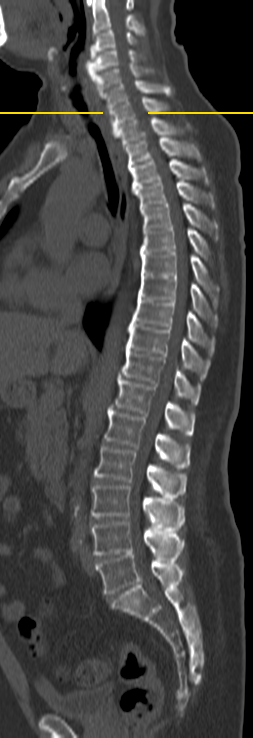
The yellow line on this side view shows where the following axial slice lies.
The line crosses the C7 vertebral body.
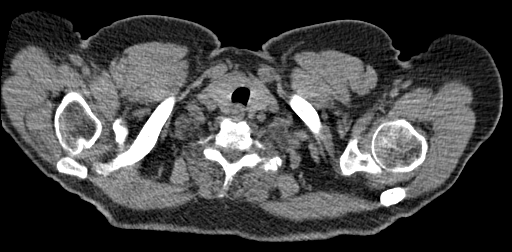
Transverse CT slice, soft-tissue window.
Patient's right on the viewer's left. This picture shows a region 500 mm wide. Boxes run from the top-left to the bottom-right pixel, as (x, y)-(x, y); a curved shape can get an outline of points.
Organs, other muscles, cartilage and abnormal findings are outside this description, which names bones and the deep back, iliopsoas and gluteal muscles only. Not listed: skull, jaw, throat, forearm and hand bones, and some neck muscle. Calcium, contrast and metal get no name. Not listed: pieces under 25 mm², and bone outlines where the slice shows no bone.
| Structure | Location |
|---|---|
| C7 vertebra | (215, 120)-(263, 149) and outline (204, 150) (217, 151) (229, 163) (237, 162) (244, 156) (253, 156) (256, 162) (241, 165) (231, 177) (227, 189) (224, 189) (226, 171) (223, 165) (216, 159) (208, 158) and (198, 137)-(211, 142) |
| part of T1 | (254, 156)-(276, 169) |
| left 1st rib | (274, 158)-(280, 164) |
| left clavicle | (290, 95)-(320, 134) |
| right clavicle | outline (170, 97) (174, 97) (174, 103) (149, 150) (132, 163) (105, 173) (97, 171) (96, 164) (107, 164) (128, 149) (156, 109) |
| left humerus | (371, 119)-(426, 172) |
| right humerus | (54, 92)-(101, 156) |
| left scapula | (339, 138)-(384, 174) and (380, 188)-(406, 205) |
| right scapula | (58, 155)-(86, 178) and (113, 120)-(129, 154) |
| left deep back muscles (part) | (235, 168)-(270, 199) |
| right deep back muscles (part) | (189, 160)-(220, 190) |